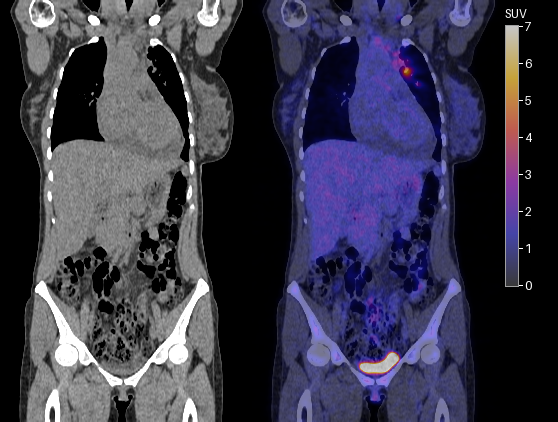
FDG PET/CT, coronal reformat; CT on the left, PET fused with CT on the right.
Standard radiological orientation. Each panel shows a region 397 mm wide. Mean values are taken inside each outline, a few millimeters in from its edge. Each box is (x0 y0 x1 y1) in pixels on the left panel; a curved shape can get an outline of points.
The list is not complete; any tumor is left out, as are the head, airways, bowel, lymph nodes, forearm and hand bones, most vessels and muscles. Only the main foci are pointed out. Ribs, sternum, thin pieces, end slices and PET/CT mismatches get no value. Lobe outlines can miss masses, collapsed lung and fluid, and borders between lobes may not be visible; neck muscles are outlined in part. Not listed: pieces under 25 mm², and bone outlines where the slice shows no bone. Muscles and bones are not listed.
The plane lies in the middle of the trunk.
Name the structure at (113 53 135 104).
Aorta, SUVmean 1.2, below the liver.
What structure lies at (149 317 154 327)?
Left external iliac artery.
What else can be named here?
Pulmonary artery: (130 73 148 91); SUVmean 1.3, below the liver
Right iliac artery: (89 311 93 322)
Left external iliac vein: (149 326 156 338)
Right atrium: (97 92 129 140); SUVmean 1.1, below the liver
Right ventricle: (121 122 143 145)
Left thyroid lobe: (128 0 137 16)
Pancreas: (101 195 145 233); SUVmean 1.7, similar to the liver
Right thyroid lobe: (119 0 127 18)
Right upper lobe: (62 38 105 85); SUVmean 0.4, well below the liver
Right middle lobe: (56 83 101 130); SUVmean 0.6, well below the liver
Liver: (52 141 175 258); SUVmean 1.6
Myocardium: outline 144,99 155,99 170,109 178,124 179,140 176,140 174,128 168,114 159,106 146,106 141,102 and outline 132,116 143,129 146,136 154,143 159,144 157,147 140,140 132,125; SUVmean 1.3, below the liver
Stomach: (146 174 170 222); SUVmean 1.6, similar to the liver
Urinary bladder: (102 354 145 374); peak above SUV 7, the top of the scale
Left upper lobe: outline 158,45 169,54 178,73 185,99 185,115 187,116 187,128 185,130 189,141 185,157 181,157 186,139 179,118 166,102 147,70 154,79 159,77 166,68 162,67 160,70 147,57 149,49 153,49; SUVmean 0.6, well below the liver
Left ventricle: (130 103 175 147); SUVmean 1.2, below the liver
Gallbladder: (87 219 96 237); SUVmean 1.4, similar to the liver
Right lower lobe: (51 107 102 147); SUVmean 0.4, well below the liver
Right external iliac vein: (87 321 92 333)
Left lower lobe: (182 156 187 160)
Focal uptake in the chest, left of the midline, next to the left upper lobe, at (141 58 160 78): peak SUV 5.5 in this picture. A focus of increased uptake lies in the chest, left of the midline, next to the left upper lobe, at (141 53 145 55); peak SUV 2.7 in this picture.